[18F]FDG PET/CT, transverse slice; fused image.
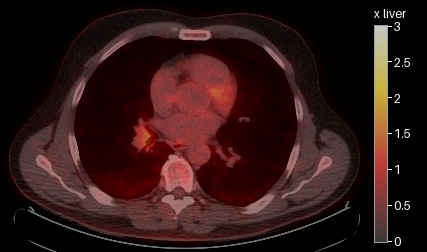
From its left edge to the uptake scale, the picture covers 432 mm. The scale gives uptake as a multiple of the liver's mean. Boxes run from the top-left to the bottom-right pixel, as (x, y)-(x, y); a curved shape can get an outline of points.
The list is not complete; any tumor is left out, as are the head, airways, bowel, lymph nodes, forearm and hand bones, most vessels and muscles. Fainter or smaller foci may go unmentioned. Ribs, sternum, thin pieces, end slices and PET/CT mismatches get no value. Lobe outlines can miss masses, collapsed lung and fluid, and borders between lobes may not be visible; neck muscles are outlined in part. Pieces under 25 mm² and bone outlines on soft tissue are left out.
The slice passes through the chest.
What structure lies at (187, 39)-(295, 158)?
Left upper lobe, mean uptake 0.2 times the liver's.
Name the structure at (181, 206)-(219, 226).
Left deep back muscles, mean uptake 0.3 times the liver's.
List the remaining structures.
Left lower lobe: (198, 141)-(288, 205); mean uptake 0.4 times the liver's
Right atrium: (149, 69)-(175, 112); mean uptake 0.7 times the liver's
Left atrium: (163, 112)-(217, 141); mean uptake 0.7 times the liver's
Vertebra: (163, 157)-(192, 191) and (162, 197)-(193, 212); mean uptake 0.8 times the liver's
Left scapula: outline (324, 156) (331, 160) (328, 166) (319, 171) (296, 191) (283, 196) (293, 191) (304, 180) (309, 179) (317, 170) (319, 162)
Sternum: (180, 29)-(209, 39)
Right scapula: outline (39, 155) (43, 156) (50, 163) (52, 170) (68, 188) (82, 194) (84, 197) (64, 187) (57, 177) (38, 165) (36, 158)
Aorta: (175, 84)-(204, 110) and (187, 143)-(211, 165); mean uptake 0.7 times the liver's
Right upper lobe: outline (149, 37) (162, 38) (143, 48) (133, 72) (113, 88) (111, 100) (99, 119) (98, 137) (101, 138) (77, 142) (76, 112) (86, 84) (99, 66) (118, 48) and (182, 41)-(192, 46)
Right deep back muscles: (138, 204)-(172, 225); mean uptake 0.4 times the liver's
Right ventricle: (175, 55)-(230, 91); mean uptake 0.7 times the liver's
Right middle lobe: outline (159, 39) (181, 41) (185, 46) (162, 60) (149, 79) (151, 115) (138, 121) (131, 137) (117, 140) (99, 137) (100, 119) (112, 100) (114, 88) (134, 72) (144, 48); mean uptake 0.3 times the liver's
Right lower lobe: (77, 138)-(172, 199); mean uptake 0.4 times the liver's
Myocardium: (209, 85)-(233, 108)
Right ribs: (100, 41)-(124, 60) and (72, 82)-(84, 105) and (69, 135)-(79, 166) and (89, 187)-(114, 205)
Left ribs: (265, 47)-(284, 68) and (295, 99)-(302, 120) and (285, 146)-(298, 176) and (195, 182)-(198, 189) and (241, 195)-(272, 213)
There is a focus of increased uptake in the chest, right of the midline (peak uptake 1.4 times the liver's mean), at (144, 133)-(149, 144).